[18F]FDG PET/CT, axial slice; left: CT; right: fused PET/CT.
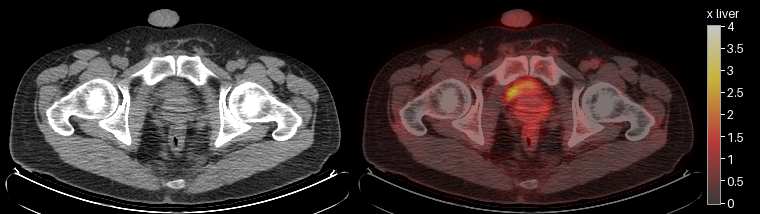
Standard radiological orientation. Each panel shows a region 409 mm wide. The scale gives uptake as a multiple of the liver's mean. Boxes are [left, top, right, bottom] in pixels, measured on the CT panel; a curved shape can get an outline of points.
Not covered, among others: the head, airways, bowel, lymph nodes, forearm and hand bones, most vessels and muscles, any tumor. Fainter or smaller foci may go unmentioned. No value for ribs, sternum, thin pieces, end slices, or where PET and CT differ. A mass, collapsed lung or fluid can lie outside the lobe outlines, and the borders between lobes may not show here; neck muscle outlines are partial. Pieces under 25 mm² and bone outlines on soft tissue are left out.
The slice passes through the pelvis.
On this slice:
- Bladder: [160, 80, 188, 96]; up to 2.8 x liver
- Left femoral artery: [236, 59, 245, 68]
- Right femoral artery: [111, 56, 119, 64]
- Left femoral vein: [226, 61, 236, 70]
- Right femoral vein: [118, 57, 128, 67]
- Left gluteus maximus: [193, 136, 309, 191]; about 0.3 x liver
- Right gluteus maximus: [49, 135, 156, 189]; about 0.3 x liver
- Right gluteus medius: [40, 100, 46, 113]
- Left iliopsoas muscle: [243, 63, 273, 91]; about 0.3 x liver
- Right iliopsoas muscle: [88, 58, 111, 75]; about 0.4 x liver
- Left pelvic bone around the acetabulum: [215, 88, 249, 146]; about 0.5 x liver
- Left pubis: [177, 56, 211, 85]; about 0.8 x liver
- Right pelvic bone around the acetabulum: [99, 81, 130, 144]; about 0.6 x liver
- Right pubis: [135, 56, 174, 84]; about 0.8 x liver
- Coccyx or lowest sacrum: [169, 180, 183, 187]
- Left femur: [229, 82, 300, 140]; about 0.1 x liver
- Right femur: [47, 79, 118, 135]; about 0.3 x liver